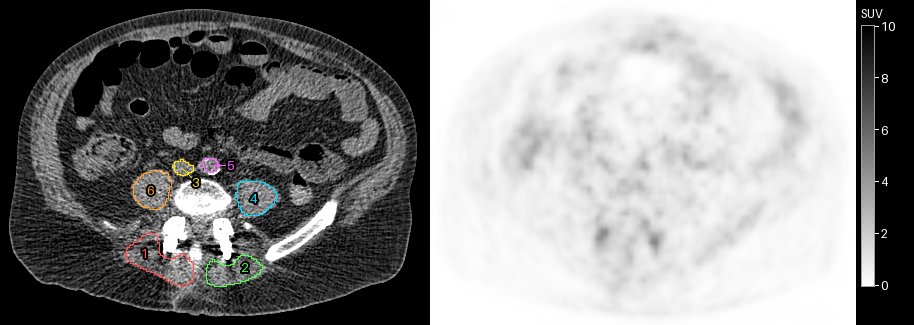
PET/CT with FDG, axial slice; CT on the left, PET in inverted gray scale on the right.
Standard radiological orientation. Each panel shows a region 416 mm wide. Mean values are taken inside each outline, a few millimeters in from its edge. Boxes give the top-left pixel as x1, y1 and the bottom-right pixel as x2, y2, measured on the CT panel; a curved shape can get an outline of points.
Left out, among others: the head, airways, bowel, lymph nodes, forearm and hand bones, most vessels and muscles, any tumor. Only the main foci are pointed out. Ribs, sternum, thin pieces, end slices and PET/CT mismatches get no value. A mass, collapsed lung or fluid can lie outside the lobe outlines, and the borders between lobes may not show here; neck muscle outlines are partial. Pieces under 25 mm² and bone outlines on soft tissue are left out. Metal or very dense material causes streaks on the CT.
Level of the iliac crests.
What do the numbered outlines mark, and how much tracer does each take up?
1: right deep back muscles, SUVmean 0.9
2: left deep back muscles, SUVmean 1.0
3: inferior vena cava, SUVmean 1.8
4: left psoas, SUVmean 1.1
5: aorta
6: right psoas, SUVmean 1.2
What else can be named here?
Left ilium: outline 332,198 337,201 333,221 293,251 269,263 267,250 296,233; SUVmean 1.6
Right ilium: x1=101 y1=219 x2=119 y2=231
Vertebrae (parts of two levels): x1=176 y1=179 x2=227 y2=214 and x1=164 y1=216 x2=183 y2=232 and x1=214 y1=218 x2=233 y2=234 and x1=244 y1=222 x2=249 y2=228 and x1=178 y1=225 x2=185 y2=238 and x1=214 y1=229 x2=219 y2=238 and x1=190 y1=249 x2=200 y2=257; SUVmean 2.0
There is a focus of increased uptake in the pelvis, right of the midline, next to the spine (peak SUV 4.5 in this picture), at x1=167 y1=230 x2=176 y2=238. At the edge of a vertebra, degenerative change or muscle can take up FDG; infection, inflammation or a tumor can look the same.